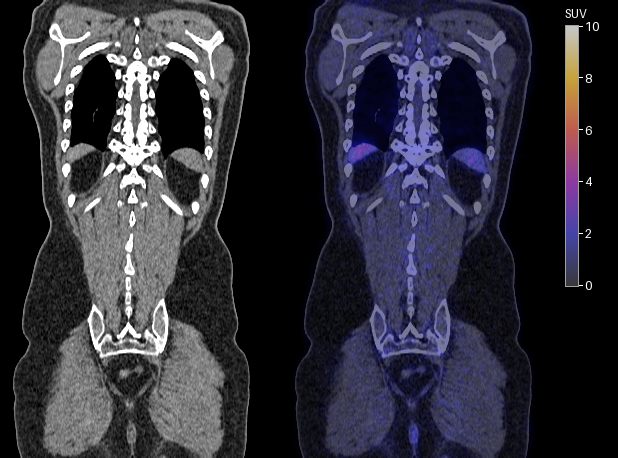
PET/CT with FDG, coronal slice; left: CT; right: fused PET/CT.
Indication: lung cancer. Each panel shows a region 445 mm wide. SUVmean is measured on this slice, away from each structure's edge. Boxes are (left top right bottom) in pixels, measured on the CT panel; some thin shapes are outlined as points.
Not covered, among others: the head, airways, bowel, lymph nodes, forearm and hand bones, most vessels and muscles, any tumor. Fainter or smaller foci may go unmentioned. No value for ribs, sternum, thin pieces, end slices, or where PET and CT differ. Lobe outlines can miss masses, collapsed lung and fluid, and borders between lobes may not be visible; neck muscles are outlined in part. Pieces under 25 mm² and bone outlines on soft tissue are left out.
The plane lies in the back part of the trunk.
On this slice:
Liver: (68 145 92 160); mean SUV 2.7
Lower lobe of the left lung: (156 60 202 155); mean SUV 0.5
Lower lobe of the right lung: (71 56 116 149); mean SUV 0.6
Spleen: (172 148 202 170); mean SUV 1.9
Left paraspinal muscles: (133 175 180 327) and (139 23 160 59); mean SUV 0.8
Right paraspinal muscles: (81 175 128 333) and (112 23 133 59); mean SUV 0.8
Left gluteus maximus: (150 321 218 453); mean SUV 0.7
Right gluteus maximus: (50 323 110 453); mean SUV 0.7
Left iliac bone: (152 298 167 352); mean SUV 0.8
Right iliac bone: (88 304 103 344); mean SUV 0.9
Sacrum: (98 323 157 358); mean SUV 1.0
Left scapula: outline 185,32 200,39 210,39 216,32 220,32 222,38 210,54 212,78 207,51; mean SUV 0.7
Right scapula: outline 52,24 56,24 61,35 67,39 77,39 84,34 88,34 85,38 70,42 63,47 59,80 56,83 54,79 60,67 62,54 59,43 49,33; mean SUV 0.7
Vertebrae (parts of 16 levels): (134 19 138 25) and (135 36 138 42) and (116 43 118 46) and (133 49 140 59) and (117 56 125 65) and (148 56 157 67) and (126 62 145 74) and (123 73 135 87) and (137 73 150 89) and (123 86 131 100) and (139 86 147 100) and (123 105 130 125) and (139 105 146 125) and (121 122 133 144) and (136 122 148 145) and (115 145 152 164) and (116 165 124 172) and (142 165 151 172) and (123 169 141 183) and (120 180 124 187) and (141 180 144 187) and (128 190 136 202) and (117 201 121 205) and (142 203 146 205) and (129 212 134 224) and (125 233 131 251) and (125 253 133 273) and (125 278 130 288) and (125 293 130 303); mean SUV 1.3
Right ribs: outline 97,43 103,43 106,46 100,48 99,50 95,50 94,52 87,53 79,59 80,54 92,45 96,45 and (107 54 116 63) and (71 66 80 76) and (115 69 121 78) and (66 84 73 95) and (118 88 123 97) and (65 101 71 112) and (117 107 122 113) and (64 120 69 130) and (114 122 119 130) and (62 139 68 151) and (109 141 117 151) and (62 163 69 175) and (104 163 113 175) and (68 193 74 205) and (87 199 96 207)
Left ribs: outline 170,43 176,43 177,45 180,45 181,47 184,47 190,51 195,56 196,61 194,61 185,53 170,48 168,46 and (158 54 169 65) and (194 71 204 83) and (153 71 158 80) and (148 88 153 97) and (200 90 207 98) and (147 105 153 115) and (203 109 209 119) and (148 124 154 132) and (205 126 210 138) and (150 141 158 151) and (205 146 211 159) and (152 165 161 175) and (202 175 207 187) and (163 195 180 213) and (191 201 198 213)